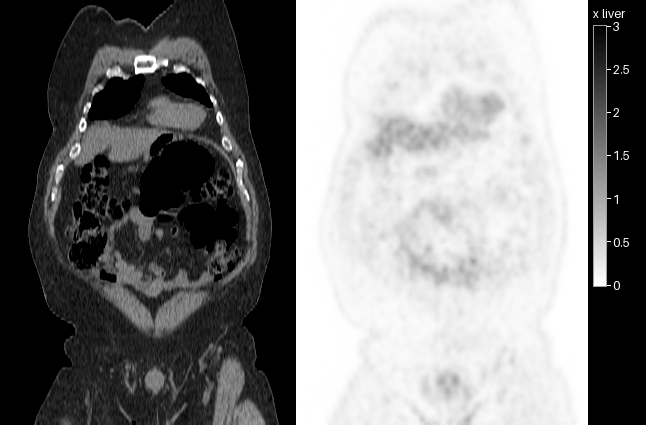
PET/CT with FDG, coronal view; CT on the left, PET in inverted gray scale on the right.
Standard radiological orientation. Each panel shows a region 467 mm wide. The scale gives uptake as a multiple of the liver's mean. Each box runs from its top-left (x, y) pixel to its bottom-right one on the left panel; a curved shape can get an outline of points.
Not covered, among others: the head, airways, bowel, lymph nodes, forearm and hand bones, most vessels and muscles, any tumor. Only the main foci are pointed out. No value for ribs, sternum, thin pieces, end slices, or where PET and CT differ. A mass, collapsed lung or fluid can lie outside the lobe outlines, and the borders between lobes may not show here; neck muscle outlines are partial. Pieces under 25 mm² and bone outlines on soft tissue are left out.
The plane lies in the front part of the trunk.
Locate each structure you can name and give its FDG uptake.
| Structure | Location | Uptake |
|---|---|---|
| liver | (76, 125) to (162, 165) | here 0.8 times the whole liver's mean |
| right middle lobe | (89, 91) to (139, 118) | mean uptake 0.2 times the liver's |
| left upper lobe | (163, 75) to (212, 105) | mean uptake 0.2 times the liver's |
| right upper lobe | (106, 75) to (144, 93) | mean uptake 0.2 times the liver's |
| stomach | (145, 131) to (181, 161) | mean uptake 0.5 times the liver's |
| myocardium | (189, 106) to (204, 124) | - |
| right ventricle | (149, 97) to (196, 127) | mean uptake 0.6 times the liver's |
| sternum | (134, 56) to (157, 74) | - |
| right ribs | (92, 87) to (99, 93) and (84, 103) to (89, 111) and (79, 119) to (85, 130) and (70, 144) to (79, 152) | - |
| left ribs | (196, 78) to (204, 86) and (211, 97) to (215, 105) and (216, 112) to (222, 124) and (222, 137) to (230, 149) | - |